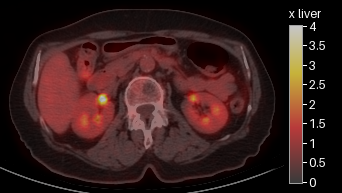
PET/CT with FDG, axial slice; fused image.
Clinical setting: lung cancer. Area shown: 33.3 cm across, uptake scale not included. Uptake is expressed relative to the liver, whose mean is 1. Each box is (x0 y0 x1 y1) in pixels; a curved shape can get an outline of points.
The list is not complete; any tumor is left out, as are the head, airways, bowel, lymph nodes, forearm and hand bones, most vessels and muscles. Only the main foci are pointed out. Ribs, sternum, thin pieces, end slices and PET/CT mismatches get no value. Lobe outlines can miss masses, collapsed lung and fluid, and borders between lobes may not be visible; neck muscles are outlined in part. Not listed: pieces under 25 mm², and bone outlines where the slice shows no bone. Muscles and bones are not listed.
Abdominal level.
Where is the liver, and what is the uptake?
At (38 52 79 133); mean uptake on this slice 1.0 times the whole liver's mean.
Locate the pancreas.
At (106 55 130 73).
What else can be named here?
Inferior vena cava: (118 65 130 75)
Stomach: (106 35 176 52); mean uptake 0.5 times the liver's
Aorta: (139 55 155 71)
Right kidney: (72 93 114 137); mean uptake 1.2 times the liver's
Left kidney: (181 93 228 133); mean uptake 1.2 times the liver's
On PET there is increased uptake at (191 95 195 100), in or next to the left kidney (peak uptake 2.6 times the liver's mean). Increased uptake in or close to the right kidney lies at (97 94 107 104); peak above 4 times the liver's mean, the top of the scale.